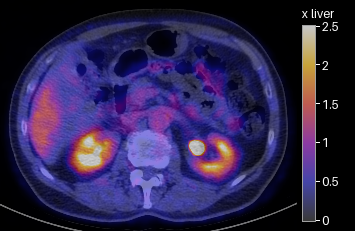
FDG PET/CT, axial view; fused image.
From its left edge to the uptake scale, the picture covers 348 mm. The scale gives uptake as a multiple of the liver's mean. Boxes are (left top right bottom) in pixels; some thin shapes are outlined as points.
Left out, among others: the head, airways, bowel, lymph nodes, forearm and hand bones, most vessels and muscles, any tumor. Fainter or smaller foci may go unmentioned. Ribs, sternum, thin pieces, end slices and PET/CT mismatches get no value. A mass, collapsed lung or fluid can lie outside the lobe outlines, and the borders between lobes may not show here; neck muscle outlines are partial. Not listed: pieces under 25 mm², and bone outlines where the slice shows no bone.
The slice passes through the abdomen.
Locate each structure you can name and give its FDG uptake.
Gallbladder at (71 48 84 63). Left kidney (184 133 233 177): mean uptake 1.7 times the liver's. Right kidney (74 132 120 172): mean uptake 2.2 times the liver's. Liver (29 46 102 164): mean uptake on this slice 0.8 times the whole liver's mean. The pancreas is at (129 78 151 105), mean uptake 0.7 times the liver's. Stomach (110 29 188 81): mean uptake 0.2 times the liver's. Aorta, (148 112 169 131), mean uptake 1.0 times the liver's. The inferior vena cava is at (121 112 138 124). Portal and splenic vein: (147 89 174 100). Left deep back muscles, (152 183 211 210), mean uptake 0.4 times the liver's. Right deep back muscles (78 183 141 210): mean uptake 0.4 times the liver's. The left psoas is at (171 151 178 172). The right psoas is at (114 150 125 169). Vertebrae (parts of two levels): (128 135 169 167) and (130 170 140 181) and outline 139,173 141,173 140,177 145,182 153,178 156,178 159,182 158,185 153,185 149,189 149,207 144,207 143,188 139,184 133,184 134,178 and (158 174 162 182). Right ribs: (22 120 25 134) and (41 167 52 178). The left ribs are at (265 86 271 97) and (268 130 273 143) and (232 175 245 185).
Increased uptake in or close to the left kidney lies at (189 140 204 154), (204 165 219 169) and (219 142 229 154); brightest of these: peak above 2.5 times the liver's mean, the top of the scale. Increased uptake in or close to the right kidney lies at (77 136 103 166); peak above 2.5 times the liver's mean, the top of the scale.